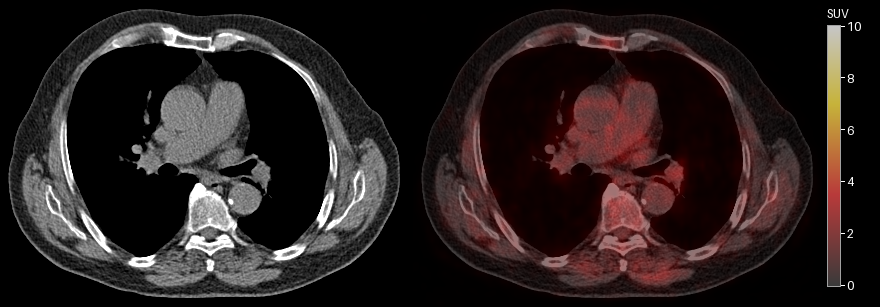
FDG PET/CT, axial slice; CT on the left, PET fused with CT on the right.
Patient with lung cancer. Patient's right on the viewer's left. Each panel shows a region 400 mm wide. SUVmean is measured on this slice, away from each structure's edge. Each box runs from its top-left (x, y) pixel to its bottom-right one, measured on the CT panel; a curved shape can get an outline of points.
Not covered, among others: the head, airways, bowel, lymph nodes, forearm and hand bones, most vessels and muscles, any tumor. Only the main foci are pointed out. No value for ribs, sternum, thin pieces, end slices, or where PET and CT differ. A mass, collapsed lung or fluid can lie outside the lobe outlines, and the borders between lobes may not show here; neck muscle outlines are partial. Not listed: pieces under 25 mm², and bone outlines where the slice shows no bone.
Thoracic level.
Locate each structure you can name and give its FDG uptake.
Left lower lobe (238, 179) to (322, 248): SUVmean 0.5. The right lower lobe is at (93, 175) to (197, 255), SUVmean 0.5. The left upper lobe is at (206, 52) to (328, 192), SUVmean 0.4. The right upper lobe is at (67, 45) to (199, 220), SUVmean 0.4. Aorta (161, 89) to (203, 129) and (229, 182) to (260, 215): SUVmean 1.5. Pulmonary artery, (152, 82) to (242, 163) and (261, 169) to (269, 181), SUVmean 1.6. The left deep back muscles are at (217, 252) to (257, 274), SUVmean 1.6. The right deep back muscles are at (160, 252) to (203, 275), SUVmean 1.4. The left scapula is at outline (358, 172) (364, 179) (363, 196) (348, 209) (339, 222) (327, 228) (333, 220) (345, 212) (351, 203) (355, 193) (354, 178). Right scapula: outline (49, 187) (59, 202) (61, 214) (83, 233) (85, 238) (78, 236) (59, 215) (49, 209) (46, 201) (46, 192). Sternum: (171, 31) to (212, 50). Vertebrae (parts of two levels) (189, 184) to (231, 231) and (186, 239) to (233, 254) and (207, 259) to (213, 269): SUVmean 2.1. Right ribs: (61, 122) to (72, 192) and outline (83, 215) (88, 216) (102, 233) (106, 246) (111, 252) (104, 249) (97, 239) (93, 237) (84, 223) and (129, 255) to (154, 266). The left ribs are at (280, 58) to (319, 100) and (329, 142) to (336, 177) and (317, 193) to (333, 228) and (231, 226) to (235, 237) and (272, 246) to (303, 258).